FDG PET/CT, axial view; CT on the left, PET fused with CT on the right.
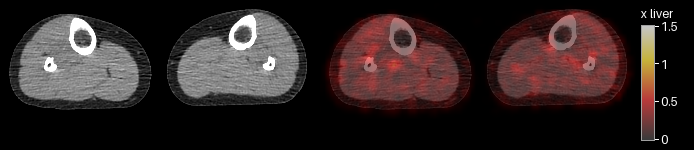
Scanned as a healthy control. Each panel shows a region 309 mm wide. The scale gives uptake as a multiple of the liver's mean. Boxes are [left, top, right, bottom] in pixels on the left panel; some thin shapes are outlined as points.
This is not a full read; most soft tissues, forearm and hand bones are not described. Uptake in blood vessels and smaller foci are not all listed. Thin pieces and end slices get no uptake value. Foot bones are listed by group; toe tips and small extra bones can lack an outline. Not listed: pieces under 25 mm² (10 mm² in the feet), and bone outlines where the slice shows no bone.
Lower legs.
On this slice:
Left fibula: [263, 57, 274, 70]
Right fibula: [44, 57, 56, 71]
Left tibia: [229, 15, 256, 50]; mean uptake 0.1 times the liver's
Right tibia: [69, 18, 95, 55]; mean uptake 0.1 times the liver's